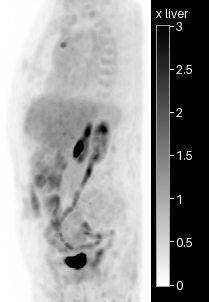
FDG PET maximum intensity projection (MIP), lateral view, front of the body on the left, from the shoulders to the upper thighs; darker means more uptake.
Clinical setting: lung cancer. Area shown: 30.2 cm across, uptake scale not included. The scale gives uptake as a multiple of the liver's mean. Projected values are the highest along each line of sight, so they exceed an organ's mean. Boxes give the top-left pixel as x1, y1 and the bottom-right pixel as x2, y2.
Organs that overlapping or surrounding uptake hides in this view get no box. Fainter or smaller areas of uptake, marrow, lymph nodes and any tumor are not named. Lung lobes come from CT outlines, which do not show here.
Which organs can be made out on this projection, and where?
Liver x1=22 y1=94 x2=102 y2=165: projected value about 1.1 x the liver's mean. Urinary bladder x1=59 y1=249 x2=90 y2=270: peak above 3 times the liver's mean, the top of the scale. Kidney region, x1=71 y1=119 x2=113 y2=172, peak above 3 times the liver's mean, the top of the scale.
A focus of increased uptake lies at the level of the chest, at x1=59 y1=41 x2=66 y2=47; peak uptake 1.8 times the liver's mean.
Further areas of uptake project over the abdomen or pelvis at x1=82 y1=164 x2=91 y2=182; peak above 3 times the liver's mean, the top of the scale.